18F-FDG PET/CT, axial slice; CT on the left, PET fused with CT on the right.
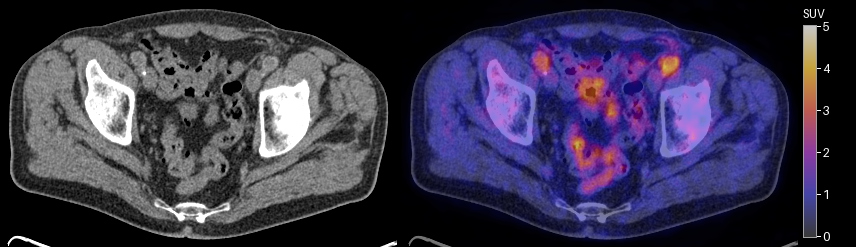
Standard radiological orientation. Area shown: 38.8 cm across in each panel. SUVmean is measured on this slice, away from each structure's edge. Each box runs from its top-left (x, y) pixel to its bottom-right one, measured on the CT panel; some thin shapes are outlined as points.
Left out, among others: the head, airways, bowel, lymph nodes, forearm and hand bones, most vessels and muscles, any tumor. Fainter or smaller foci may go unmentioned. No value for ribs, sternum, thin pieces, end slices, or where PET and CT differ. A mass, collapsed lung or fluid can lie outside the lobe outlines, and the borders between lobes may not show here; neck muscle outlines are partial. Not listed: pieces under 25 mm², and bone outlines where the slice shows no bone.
Pelvic level.
Structures:
Left external iliac or femoral artery: (262, 56) to (278, 73)
Right external iliac artery: (130, 51) to (146, 75)
Left external iliac or femoral vein: (245, 68) to (263, 92); SUVmean 1.6
Right external iliac vein: (142, 68) to (157, 89)
Left gluteus maximus: (233, 153) to (360, 215); SUVmean 0.7
Right gluteus maximus: outline (33, 136) (48, 142) (72, 143) (134, 180) (148, 194) (155, 212) (144, 212) (126, 199) (87, 182) (39, 173) (30, 156); SUVmean 0.8
Left gluteus medius: (322, 106) to (363, 155); SUVmean 1.0
Right gluteus medius: (24, 65) to (71, 142); SUVmean 1.0
Left gluteus minimus: outline (336, 82) (345, 88) (340, 116) (317, 142) (301, 149) (302, 142) (326, 112); SUVmean 0.9
Right gluteus minimus: outline (62, 65) (69, 70) (72, 92) (97, 135) (68, 118) (59, 104) (56, 79); SUVmean 1.0
Left iliopsoas: (267, 54) to (323, 85); SUVmean 1.1
Right iliopsoas: (76, 42) to (134, 85); SUVmean 1.0
Left ilium and acetabulum: (259, 80) to (309, 156); SUVmean 1.3
Right ilium and acetabulum: (85, 60) to (134, 144); SUVmean 1.3
Sacrum: outline (156, 199) (170, 208) (187, 202) (200, 203) (210, 211) (218, 210) (222, 203) (228, 203) (229, 207) (210, 213) (201, 222) (196, 218) (197, 215) (184, 215) (183, 219) (179, 219) (168, 209) (156, 206); SUVmean 0.6